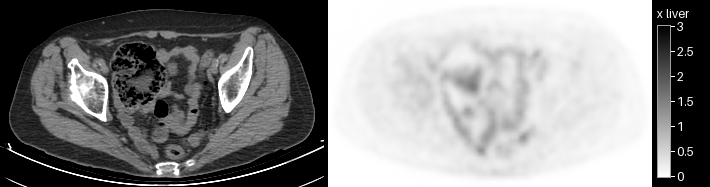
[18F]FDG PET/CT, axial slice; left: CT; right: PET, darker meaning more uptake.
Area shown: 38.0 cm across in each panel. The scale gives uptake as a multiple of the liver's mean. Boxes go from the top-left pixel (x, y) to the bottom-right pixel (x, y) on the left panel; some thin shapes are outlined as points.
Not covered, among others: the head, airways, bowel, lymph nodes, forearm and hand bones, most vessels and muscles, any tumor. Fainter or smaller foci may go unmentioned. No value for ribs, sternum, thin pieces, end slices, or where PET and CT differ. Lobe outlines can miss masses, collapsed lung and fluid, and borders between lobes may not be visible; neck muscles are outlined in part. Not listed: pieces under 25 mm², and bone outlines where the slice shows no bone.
The slice passes through the pelvis.
Left external iliac artery: (212, 59) to (217, 64). Right external iliac artery at (97, 59) to (104, 65). The left external iliac vein is at (209, 63) to (216, 73). Right external iliac vein: (101, 64) to (107, 73). Left gluteus maximus outline (280, 106) (285, 109) (285, 116) (276, 130) (219, 159) (204, 160) (208, 151) (226, 140) (247, 120): mean uptake 0.2 times the liver's. Right gluteus maximus, outline (39, 107) (116, 141) (137, 157) (144, 168) (139, 169) (125, 160) (57, 136) (42, 123) (38, 115), mean uptake 0.2 times the liver's. Left gluteus medius (238, 46) to (286, 118): mean uptake 0.2 times the liver's. Right gluteus medius (31, 61) to (60, 109): mean uptake 0.2 times the liver's. Left gluteus minimus outline (262, 46) (266, 49) (263, 78) (250, 97) (241, 102) (254, 76) (256, 54): mean uptake 0.2 times the liver's. Right gluteus minimus at outline (56, 58) (60, 60) (69, 95) (79, 109) (67, 104) (61, 95) (53, 71) (53, 61). The left iliopsoas is at (220, 32) to (252, 72), mean uptake 0.2 times the liver's. The right iliopsoas is at (65, 43) to (100, 73), mean uptake 0.3 times the liver's. The left ilium is at (218, 47) to (253, 111), mean uptake 0.3 times the liver's. Right ilium and acetabulum (68, 59) to (107, 120): mean uptake 0.5 times the liver's. Coccyx or lowest sacrum at (156, 160) to (193, 174).